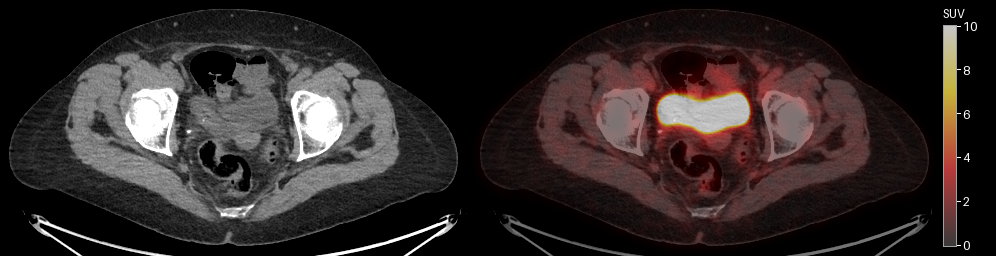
FDG PET/CT, transverse slice; left: CT; right: fused PET/CT.
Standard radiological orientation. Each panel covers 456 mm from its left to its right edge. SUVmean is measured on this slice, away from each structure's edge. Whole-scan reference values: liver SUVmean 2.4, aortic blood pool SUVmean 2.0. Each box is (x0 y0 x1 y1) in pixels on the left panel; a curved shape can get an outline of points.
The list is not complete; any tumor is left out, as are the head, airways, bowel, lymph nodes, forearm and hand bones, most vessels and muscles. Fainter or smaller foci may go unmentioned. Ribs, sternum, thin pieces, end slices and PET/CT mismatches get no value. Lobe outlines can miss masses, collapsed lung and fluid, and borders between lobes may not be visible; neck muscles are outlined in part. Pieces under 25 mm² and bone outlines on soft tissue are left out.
Pelvic level.
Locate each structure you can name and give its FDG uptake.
[{"structure": "urinary bladder", "location": "(219 89 277 124) and (191 98 211 113)", "uptake": "peak over SUV 10, where the scale ends"}, {"structure": "left external iliac or femoral artery", "location": "(299 68 311 77)"}, {"structure": "right external iliac or femoral artery", "location": "(161 63 172 72)"}, {"structure": "left external iliac or femoral vein", "location": "(287 76 301 92)"}, {"structure": "right external iliac or femoral vein", "location": "(170 71 183 90)"}, {"structure": "left gluteus maximus", "location": "outline 390,147 395,151 394,160 381,172 324,188 276,215 258,216 257,209 264,200 304,172 370,158", "uptake": "SUVmean about 0.8"}, {"structure": "right gluteus maximus", "location": "outline 80,138 168,170 205,204 207,216 200,217 138,183 87,165 75,151 76,140", "uptake": "SUVmean about 0.8"}, {"structure": "left gluteus medius", "location": "(354 101 389 157)", "uptake": "SUVmean about 0.9"}, {"structure": "right gluteus medius", "location": "(69 80 103 141)", "uptake": "SUVmean about 0.8"}, {"structure": "left gluteus minimus", "location": "(341 93 367 146)", "uptake": "SUVmean about 0.8"}, {"structure": "right gluteus minimus", "location": "(101 95 131 140)", "uptake": "SUVmean about 0.8"}, {"structure": "left iliopsoas", "location": "(302 68 343 93)", "uptake": "SUVmean about 1.0"}, {"structure": "right iliopsoas", "location": "(130 60 171 87)", "uptake": "SUVmean about 1.1"}, {"structure": "left ilium and acetabulum", "location": "(291 91 341 160)", "uptake": "SUVmean about 0.7"}, {"structure": "right ilium and acetabulum", "location": "(127 88 177 155)", "uptake": "SUVmean about 0.8"}, {"structure": "coccyx or lowest sacrum", "location": "(220 206 250 216)"}, {"structure": "left femur", "location": "(306 102 340 133)", "uptake": "SUVmean about 0.4"}, {"structure": "right femur", "location": "(128 99 158 126)", "uptake": "SUVmean about 0.4"}]
On PET there is increased uptake at (185 90 279 135), in or next to the urinary bladder (peak over SUV 10, where the scale ends).